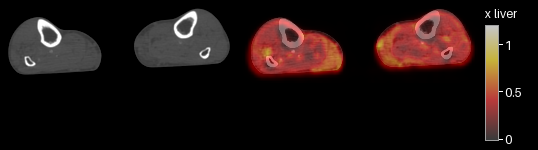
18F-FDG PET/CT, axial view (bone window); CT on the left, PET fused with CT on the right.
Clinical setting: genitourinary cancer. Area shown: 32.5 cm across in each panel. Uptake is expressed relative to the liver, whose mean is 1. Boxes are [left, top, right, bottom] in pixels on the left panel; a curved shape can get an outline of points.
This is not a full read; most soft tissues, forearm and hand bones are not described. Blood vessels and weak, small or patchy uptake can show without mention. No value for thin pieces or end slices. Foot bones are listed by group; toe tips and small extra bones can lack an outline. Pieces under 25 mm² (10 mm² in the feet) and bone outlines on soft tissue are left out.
Lower legs.
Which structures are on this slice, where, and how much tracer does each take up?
Structures:
Left fibula: [199, 47, 210, 59]
Right fibula: [24, 56, 35, 66]
Left tibia: [173, 10, 197, 39]; mean uptake 0.2 times the liver's
Right tibia: [37, 18, 61, 48]; mean uptake 0.2 times the liver's